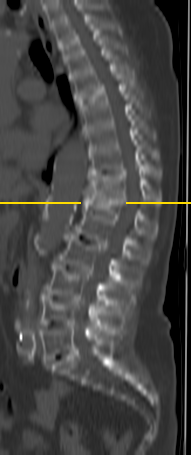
The yellow line on this side view shows where the following axial slice lies.
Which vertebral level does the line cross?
The slice is at T12.
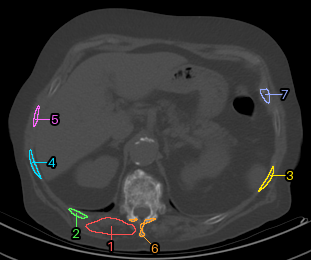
Transverse CT slice, bone window.
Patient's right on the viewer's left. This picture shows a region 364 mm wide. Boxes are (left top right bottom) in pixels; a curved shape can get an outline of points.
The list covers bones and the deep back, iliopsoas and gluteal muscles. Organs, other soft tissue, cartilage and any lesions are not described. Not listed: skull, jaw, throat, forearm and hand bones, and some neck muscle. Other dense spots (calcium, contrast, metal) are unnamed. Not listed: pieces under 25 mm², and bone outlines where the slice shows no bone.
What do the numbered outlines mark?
1: right deep back muscles
2: right rib
3: left rib
4: right rib
5: right rib
6: T11 vertebra
7: left rib
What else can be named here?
T12 vertebra: (124 170 160 218)
Left deep back muscles: (148 219 196 236)
Right rib: (48 79 61 95)
Left ribs: (275 114 279 135) and (160 206 164 211) and (203 214 225 224)